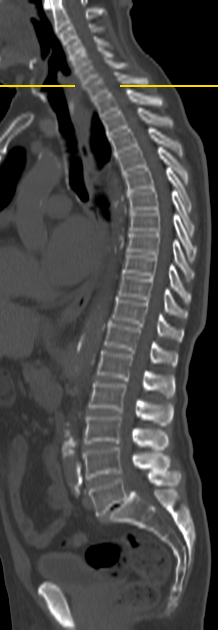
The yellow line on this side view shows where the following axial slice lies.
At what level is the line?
The line runs through the body of C7.
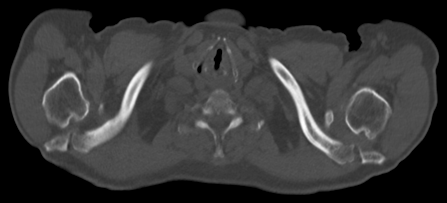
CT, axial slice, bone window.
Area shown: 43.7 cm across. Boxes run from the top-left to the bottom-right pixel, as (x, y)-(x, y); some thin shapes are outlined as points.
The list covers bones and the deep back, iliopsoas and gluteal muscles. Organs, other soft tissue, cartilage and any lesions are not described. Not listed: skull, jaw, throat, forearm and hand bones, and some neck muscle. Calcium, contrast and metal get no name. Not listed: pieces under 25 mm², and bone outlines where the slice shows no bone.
Part of C6 at (213, 90)-(225, 92). C7 vertebra at (202, 96)-(235, 114) and (196, 121)-(223, 157) and (221, 118)-(241, 138) and (186, 104)-(200, 111). Part of T1 at (250, 121)-(260, 129) and (179, 124)-(188, 132). Left clavicle: outline (269, 58) (277, 60) (292, 75) (310, 115) (321, 130) (344, 145) (352, 145) (350, 161) (338, 162) (309, 140) (295, 102) (270, 66). Right clavicle at outline (151, 60) (151, 69) (124, 125) (87, 151) (76, 149) (74, 136) (113, 118) (130, 81). The left humerus is at (342, 86)-(390, 139). Right humerus at (42, 71)-(88, 129). Left scapula at (358, 146)-(384, 163) and (322, 111)-(333, 135). The right scapula is at (45, 128)-(73, 151). Left deep back muscles at (226, 130)-(252, 157). Right deep back muscles: (181, 132)-(211, 155).